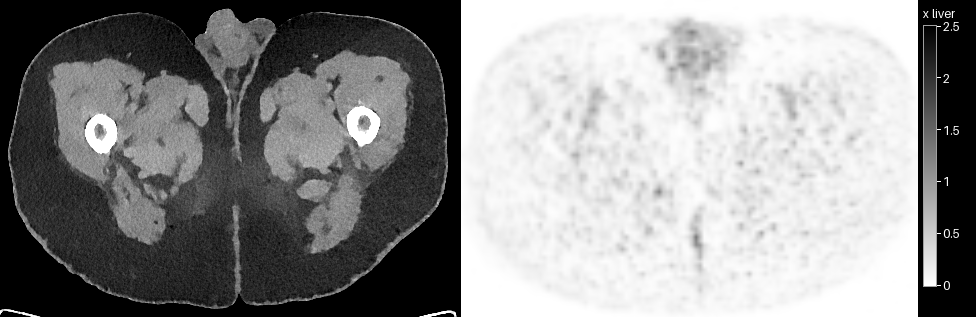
18F-FDG PET/CT, axial slice; CT on the left, PET in inverted gray scale on the right.
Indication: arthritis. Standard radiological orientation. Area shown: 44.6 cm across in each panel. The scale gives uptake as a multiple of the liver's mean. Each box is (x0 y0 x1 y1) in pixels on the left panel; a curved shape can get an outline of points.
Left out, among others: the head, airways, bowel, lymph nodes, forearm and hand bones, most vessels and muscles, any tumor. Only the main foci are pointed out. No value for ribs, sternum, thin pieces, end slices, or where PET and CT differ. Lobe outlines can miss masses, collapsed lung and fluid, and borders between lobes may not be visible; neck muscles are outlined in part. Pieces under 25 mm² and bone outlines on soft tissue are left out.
Upper thighs.
The left gluteus maximus is at (314 174 361 242), mean uptake 0.2 times the liver's. Right gluteus maximus, (116 180 161 236), mean uptake 0.2 times the liver's. Left femur (348 105 380 144): mean uptake 0.2 times the liver's. Right femur, (85 113 116 152), mean uptake 0.2 times the liver's.